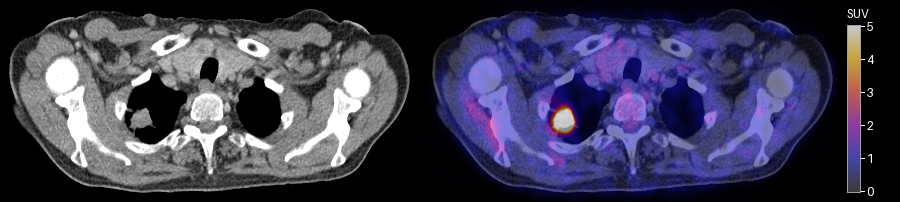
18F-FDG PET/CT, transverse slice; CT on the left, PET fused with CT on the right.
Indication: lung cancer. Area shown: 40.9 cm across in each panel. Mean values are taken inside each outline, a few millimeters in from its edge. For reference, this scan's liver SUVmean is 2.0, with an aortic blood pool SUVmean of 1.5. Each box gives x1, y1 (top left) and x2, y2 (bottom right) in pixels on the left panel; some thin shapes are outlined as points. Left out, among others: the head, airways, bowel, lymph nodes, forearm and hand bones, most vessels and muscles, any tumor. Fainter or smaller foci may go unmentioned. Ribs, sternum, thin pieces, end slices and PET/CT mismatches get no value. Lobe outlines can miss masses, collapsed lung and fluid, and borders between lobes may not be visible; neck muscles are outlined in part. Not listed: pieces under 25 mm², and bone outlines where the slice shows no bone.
Level of the thoracic inlet.
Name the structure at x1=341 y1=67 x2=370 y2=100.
Left humerus, SUVmean 0.4.
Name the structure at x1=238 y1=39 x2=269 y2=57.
Left clavicle, SUVmean 0.7.
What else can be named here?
Right deep back muscles: x1=170 y1=141 x2=202 y2=168; SUVmean 0.7
Left deep back muscles: x1=215 y1=140 x2=242 y2=165; SUVmean 0.6
Right upper lobe: x1=129 y1=77 x2=183 y2=142; SUVmean 0.5, well below the liver
Left thyroid lobe: x1=211 y1=41 x2=233 y2=81; SUVmean 1.0, below the liver
Right humerus: x1=45 y1=57 x2=79 y2=95; SUVmean 1.0
Left upper lobe: x1=238 y1=81 x2=279 y2=134; SUVmean 0.5, well below the liver
Left scapula: outline 337,88 360,101 359,108 346,118 349,134 341,149 343,162 331,164 338,145 333,136 325,137 306,151 287,159 291,152 323,131; SUVmean 0.9
Right thyroid lobe: x1=186 y1=39 x2=210 y2=77; SUVmean 1.3, below the liver
Right clavicle: x1=150 y1=34 x2=188 y2=54; SUVmean 0.9
Vertebrae (parts of two levels): x1=190 y1=95 x2=222 y2=120 and outline 221,126 225,126 226,129 213,141 209,163 211,173 209,173 207,169 209,163 203,144 184,129 186,127 194,132 199,130 201,134 208,135 213,134 and x1=187 y1=126 x2=197 y2=131 and x1=230 y1=134 x2=243 y2=146 and x1=172 y1=135 x2=188 y2=149; SUVmean 1.5
Left ribs: x1=264 y1=80 x2=282 y2=93 and x1=281 y1=112 x2=293 y2=128 and x1=243 y1=135 x2=269 y2=148
Right ribs: x1=132 y1=72 x2=149 y2=86 and x1=115 y1=103 x2=126 y2=119 and outline 178,130 170,144 161,145 149,153 140,153 127,145 127,143 156,144
Right scapula: outline 79,85 83,87 82,98 95,140 103,139 100,144 108,146 107,152 117,148 126,156 127,162 117,158 102,161 101,152 96,150 92,141 82,145 86,165 72,159 76,144 67,127 69,113 55,98; SUVmean 1.1
A focus of increased uptake lies in the right lung field, in or next to the right upper lobe, at x1=128 y1=106 x2=152 y2=133; peak above SUV 5, the top of the scale.